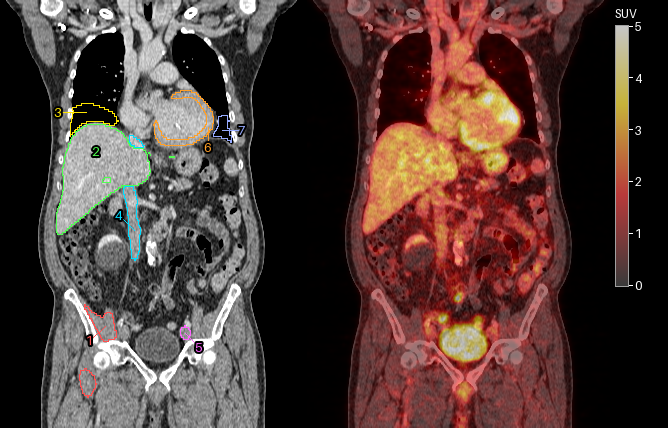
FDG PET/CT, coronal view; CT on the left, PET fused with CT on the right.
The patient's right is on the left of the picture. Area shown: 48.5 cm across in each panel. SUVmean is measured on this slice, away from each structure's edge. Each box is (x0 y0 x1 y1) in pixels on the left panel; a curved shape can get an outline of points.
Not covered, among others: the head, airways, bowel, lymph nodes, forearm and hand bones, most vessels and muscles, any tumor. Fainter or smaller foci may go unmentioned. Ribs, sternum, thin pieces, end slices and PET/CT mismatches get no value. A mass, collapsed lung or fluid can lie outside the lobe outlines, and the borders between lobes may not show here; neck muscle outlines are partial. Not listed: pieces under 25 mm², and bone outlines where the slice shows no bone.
The plane lies in the middle of the trunk.
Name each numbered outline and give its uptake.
1: right iliopsoas, SUVmean 0.8
2: liver, SUVmean 2.8
3: right lower lobe, SUVmean 0.5, well below the liver
4: inferior vena cava, SUVmean 2.5, similar to the liver
5: left external iliac vein, SUVmean 2.0, below the liver
6: myocardium, SUVmean 3.7, above the liver
7: left lower lobe
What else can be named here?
Urinary bladder: (135 327 179 359); peak above SUV 5, the top of the scale
Right kidney: (99 235 121 264)
Right middle lobe: (72 83 122 112); SUVmean 0.7, well below the liver
Left upper lobe: (173 34 226 115); SUVmean 0.6, well below the liver
Right upper lobe: (73 32 123 87); SUVmean 0.5, well below the liver
Pancreas: (175 176 191 190); SUVmean 1.8, below the liver
Spleen: (224 158 237 175); SUVmean 1.7, below the liver
Stomach: (173 146 201 175); SUVmean 3.2, similar to the liver
Left thyroid lobe: (152 0 166 27); SUVmean 1.5, below the liver
Right thyroid lobe: (137 0 142 12)
Left atrium: (153 101 167 117) and (143 99 149 106)
Right atrium: (119 94 149 136); SUVmean 2.5, similar to the liver
Left ventricle: (157 98 205 138); SUVmean 2.9, similar to the liver
Aorta: (138 43 163 72) and (146 237 156 264) and (151 92 160 97); SUVmean 2.2, below the liver
Left external iliac artery: (184 319 190 328)
Right external iliac artery: (117 319 122 326)
Right iliac vein: (117 325 128 339); SUVmean 2.2, below the liver
Portal and splenic vein: (167 184 172 190) and (103 178 109 181)
Pulmonary artery: (148 62 176 83); SUVmean 2.2, below the liver
Left gluteus medius: (235 317 246 341); SUVmean 0.6
Left gluteus minimus: (225 302 238 348); SUVmean 0.8
Right gluteus minimus: (68 304 81 341); SUVmean 0.7
Left iliopsoas: (192 293 226 337) and (213 360 229 395); SUVmean 0.8
Left ilium, acetabulum and pubic bone: outline 232,283 238,285 240,292 234,298 229,311 226,313 219,337 206,345 196,363 191,363 186,358 181,359 174,373 169,377 167,381 168,389 166,388 159,378 162,370 176,363 178,355 189,340 194,338 210,339 214,323 227,301 227,295 230,292; SUVmean 1.0
Right hip bone: outline 109,340 126,342 146,367 152,370 155,380 150,383 147,389 147,379 133,361 128,359 117,365 113,363 108,354 107,356 104,349 99,346; SUVmean 1.1
Right ilium: outline 68,289 74,291 81,307 88,315 97,336 96,343 89,343 86,327 82,322 80,313 75,304 64,296; SUVmean 1.1
Left clavicle: (184 8 196 18); SUVmean 0.5
Right clavicle: (100 9 111 18); SUVmean 0.5
Left femur: (202 347 215 365)
Right femur: (93 349 109 369)
Left humerus: (239 0 254 14); SUVmean 0.6
Right humerus: (40 0 61 16); SUVmean 0.6
Right ribs: (103 28 114 33) and (87 36 94 42) and (75 51 79 61) and (70 69 74 78) and (68 90 72 97) and (68 109 71 119) and (66 131 69 140) and (59 156 62 162) and (57 182 60 190)
Left ribs: (180 28 193 33) and (204 38 210 46) and (218 56 223 65) and (223 73 226 82) and (225 94 229 102) and (230 113 233 121) and (232 131 236 142) and (239 160 242 168) and (239 186 243 196)
Further areas of uptake in the abdomen or pelvis: (133 315 138 320) and (148 295 152 299); highest among them: peak above SUV 5, the top of the scale.